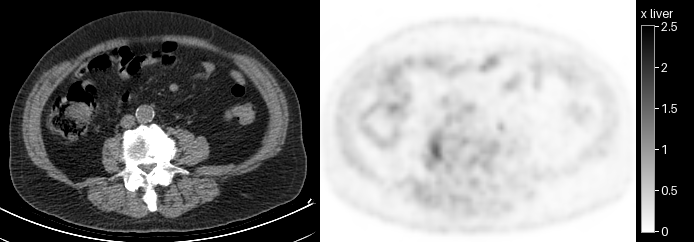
18F-FDG PET/CT, axial slice; CT on the left, PET in inverted gray scale on the right.
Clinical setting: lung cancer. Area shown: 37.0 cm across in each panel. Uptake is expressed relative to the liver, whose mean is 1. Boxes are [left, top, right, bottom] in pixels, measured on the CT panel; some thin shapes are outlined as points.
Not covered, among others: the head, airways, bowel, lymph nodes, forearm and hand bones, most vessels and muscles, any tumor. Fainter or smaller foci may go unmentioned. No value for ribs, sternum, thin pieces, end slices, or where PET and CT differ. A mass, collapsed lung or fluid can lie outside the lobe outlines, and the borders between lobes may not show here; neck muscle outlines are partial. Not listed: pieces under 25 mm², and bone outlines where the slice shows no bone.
Abdominal level.
Structures:
Aorta: [136, 104, 154, 121]; about 0.5 x liver
IVC: [120, 115, 135, 128]
Left paraspinal muscles: [159, 175, 215, 215]; about 0.3 x liver
Right paraspinal muscles: [91, 184, 144, 216]; about 0.5 x liver
Left psoas muscle: [175, 130, 206, 164]; about 0.3 x liver
Right psoas muscle: [104, 136, 120, 171]; about 1.0 x liver
Vertebrae (parts of two levels): [115, 130, 187, 190] and [152, 173, 164, 184] and [132, 176, 142, 188] and [144, 191, 155, 210]; about 0.5 x liver